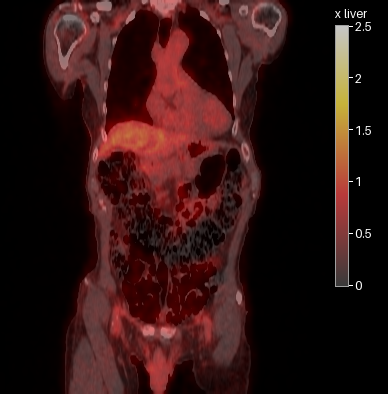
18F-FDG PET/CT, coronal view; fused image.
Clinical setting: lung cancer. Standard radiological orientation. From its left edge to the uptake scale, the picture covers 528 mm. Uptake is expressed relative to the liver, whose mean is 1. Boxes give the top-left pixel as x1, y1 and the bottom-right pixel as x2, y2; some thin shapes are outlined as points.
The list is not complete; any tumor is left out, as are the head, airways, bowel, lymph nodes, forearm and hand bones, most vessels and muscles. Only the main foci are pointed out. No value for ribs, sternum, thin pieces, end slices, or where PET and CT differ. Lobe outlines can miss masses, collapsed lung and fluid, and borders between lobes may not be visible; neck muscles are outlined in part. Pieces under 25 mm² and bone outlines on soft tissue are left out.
The plane lies in the front part of the trunk.
The gallbladder is at x1=109 y1=147 x2=123 y2=152. The liver is at x1=100 y1=122 x2=193 y2=162, mean uptake on this slice 1.0 times the whole liver's mean. Right middle lobe x1=107 y1=88 x2=152 y2=130: mean uptake 0.3 times the liver's. Left upper lobe x1=180 y1=9 x2=232 y2=115: mean uptake 0.2 times the liver's. The right upper lobe is at x1=108 y1=13 x2=157 y2=93, mean uptake 0.2 times the liver's. The pancreas is at x1=155 y1=159 x2=180 y2=180, mean uptake 0.6 times the liver's. The stomach is at x1=182 y1=138 x2=218 y2=180 and x1=149 y1=163 x2=160 y2=183, mean uptake 0.6 times the liver's. The myocardium is at outline 202,94 210,94 211,97 216,97 217,100 223,103 231,119 227,130 222,130 221,133 210,133 209,130 205,130 204,127 198,124 194,115 194,103. Right atrium x1=145 y1=88 x2=165 y2=118: mean uptake 0.7 times the liver's. Left ventricle, x1=202 y1=100 x2=226 y2=130, mean uptake 0.7 times the liver's. Right ventricle x1=162 y1=84 x2=209 y2=137: mean uptake 0.7 times the liver's. The aorta is at x1=156 y1=34 x2=188 y2=96, mean uptake 0.8 times the liver's. Left external iliac or femoral artery at x1=203 y1=316 x2=210 y2=340. Right external iliac or femoral artery: x1=111 y1=310 x2=118 y2=334. The right femoral vein is at x1=117 y1=322 x2=121 y2=330. Pulmonary artery, x1=179 y1=72 x2=195 y2=90, mean uptake 0.8 times the liver's. Left iliopsoas at x1=215 y1=297 x2=233 y2=334. Right iliopsoas at x1=92 y1=294 x2=109 y2=321. Left pubic bone near the pubic tubercle: x1=161 y1=328 x2=174 y2=337. Left ilium: x1=236 y1=294 x2=241 y2=302. Right pubic bone near the pubic tubercle at x1=143 y1=325 x2=153 y2=334. Left clavicle: x1=220 y1=0 x2=227 y2=5. Right clavicle: x1=98 y1=3 x2=110 y2=8. The left humerus is at x1=252 y1=3 x2=281 y2=37, mean uptake 0.2 times the liver's. Right humerus, x1=54 y1=16 x2=85 y2=68, mean uptake 0.2 times the liver's. The left scapula is at x1=240 y1=6 x2=247 y2=15. The right scapula is at x1=60 y1=6 x2=76 y2=15 and x1=91 y1=13 x2=98 y2=21. Vertebrae (parts of two levels), x1=155 y1=0 x2=174 y2=8 and x1=160 y1=9 x2=166 y2=15, mean uptake 0.5 times the liver's. Right ribs at x1=142 y1=0 x2=151 y2=5 and x1=126 y1=13 x2=134 y2=24 and x1=112 y1=38 x2=116 y2=46 and x1=109 y1=59 x2=110 y2=68 and x1=104 y1=81 x2=107 y2=90 and x1=103 y1=103 x2=106 y2=112 and x1=102 y1=128 x2=105 y2=140 and x1=93 y1=147 x2=97 y2=162. The left ribs are at x1=200 y1=13 x2=208 y2=21 and x1=217 y1=31 x2=220 y2=37 and x1=224 y1=53 x2=227 y2=58 and x1=228 y1=72 x2=231 y2=80 and x1=232 y1=97 x2=235 y2=105 and x1=232 y1=122 x2=237 y2=137 and x1=241 y1=144 x2=248 y2=158.